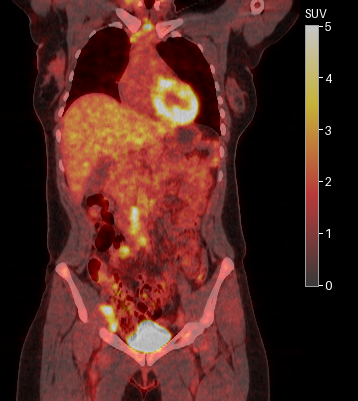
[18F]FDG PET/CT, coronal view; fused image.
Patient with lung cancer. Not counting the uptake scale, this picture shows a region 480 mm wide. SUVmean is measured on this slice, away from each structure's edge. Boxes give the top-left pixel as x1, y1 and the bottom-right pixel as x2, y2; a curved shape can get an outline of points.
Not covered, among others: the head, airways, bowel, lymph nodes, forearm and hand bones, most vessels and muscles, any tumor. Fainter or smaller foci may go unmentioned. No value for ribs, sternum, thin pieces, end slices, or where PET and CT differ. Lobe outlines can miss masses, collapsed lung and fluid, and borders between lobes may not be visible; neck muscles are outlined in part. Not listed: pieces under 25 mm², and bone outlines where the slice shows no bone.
The plane lies in the middle of the trunk.
Anatomy and uptake:
Bladder: x1=129 y1=328 x2=169 y2=351; peak above the display maximum of SUV 5
Gallbladder: x1=85 y1=159 x2=104 y2=194; mean SUV 1.2
Liver: x1=61 y1=94 x2=172 y2=203; mean SUV 2.5
Lower lobe of the left lung: x1=195 y1=118 x2=219 y2=134
Lower lobe of the right lung: x1=65 y1=97 x2=76 y2=108
Middle lobe of the right lung: x1=70 y1=66 x2=125 y2=100; mean SUV 0.6
Upper lobe of the left lung: x1=157 y1=37 x2=219 y2=119; mean SUV 0.6
Upper lobe of the right lung: x1=77 y1=28 x2=129 y2=66; mean SUV 0.5
Pancreas: x1=110 y1=159 x2=139 y2=194 and x1=145 y1=144 x2=162 y2=162; mean SUV 2.0
Stomach with its contents: x1=164 y1=126 x2=201 y2=153; mean SUV 1.2
Left lobe of the thyroid: x1=145 y1=7 x2=154 y2=14
Right lobe of the thyroid: x1=140 y1=6 x2=144 y2=14
Heart muscle: outline 163,77 177,79 189,86 197,101 196,115 189,123 167,123 166,121 161,121 151,110 150,92 153,92 158,110 171,120 186,120 192,111 192,101 187,90 178,83 162,85 159,81; mean SUV 3.7
Right atrium: x1=118 y1=67 x2=147 y2=110; mean SUV 1.7
Left ventricle: x1=151 y1=82 x2=191 y2=119; mean SUV 3.5
Right ventricle: x1=145 y1=94 x2=150 y2=111
Aorta: x1=129 y1=43 x2=154 y2=85 and x1=137 y1=186 x2=147 y2=231; mean SUV 1.9
Left common iliac artery: x1=143 y1=238 x2=150 y2=252
Left external iliac artery: x1=178 y1=309 x2=183 y2=316
Right iliac artery: x1=131 y1=242 x2=140 y2=256
Right external iliac artery: x1=108 y1=307 x2=111 y2=316; no mean, as the focus overlaps it
Left external iliac or femoral vein: x1=176 y1=315 x2=183 y2=327
Right external iliac or femoral vein: x1=109 y1=317 x2=114 y2=327
Pulmonary trunk: x1=152 y1=58 x2=165 y2=74; mean SUV 1.8
Left gluteus medius: x1=220 y1=274 x2=241 y2=331; mean SUV 1.1
Right gluteus medius: x1=47 y1=287 x2=61 y2=323; mean SUV 0.8
Left gluteus minimus: x1=215 y1=285 x2=227 y2=334; mean SUV 1.0
Right gluteus minimus: x1=60 y1=279 x2=73 y2=318; mean SUV 0.7
Left iliopsoas muscle: x1=180 y1=266 x2=219 y2=319 and x1=197 y1=341 x2=215 y2=364; mean SUV 0.9
Right iliopsoas muscle: x1=73 y1=277 x2=105 y2=363; mean SUV 0.9
Left iliac bone, acetabulum and pubis: outline 225,257 231,260 233,269 219,283 211,323 206,327 200,327 189,344 169,349 160,355 158,359 155,359 153,363 147,364 146,354 166,345 188,322 199,323 204,316 208,298 218,282 218,274; mean SUV 1.6
Right pelvic bone: outline 103,328 108,334 119,337 130,349 144,354 144,364 138,363 128,353 122,349 115,348 105,340 100,334 100,330; mean SUV 1.5
Right iliac bone: outline 60,262 64,262 67,266 69,276 79,294 79,299 85,311 84,321 79,316 68,281 57,273 55,269; mean SUV 1.7
Left clavicle: x1=156 y1=19 x2=181 y2=36; mean SUV 1.4
Right clavicle: x1=116 y1=9 x2=139 y2=33; mean SUV 1.3
Left humerus: x1=251 y1=0 x2=262 y2=14; mean SUV 1.2
Right ribs: x1=109 y1=22 x2=121 y2=27 and x1=89 y1=32 x2=95 y2=36 and x1=76 y1=51 x2=79 y2=57 and x1=70 y1=71 x2=72 y2=81 and x1=63 y1=94 x2=67 y2=100 and x1=59 y1=107 x2=62 y2=115 and x1=56 y1=131 x2=59 y2=141 and x1=59 y1=159 x2=62 y2=170
Left ribs: x1=171 y1=32 x2=180 y2=36 and x1=197 y1=45 x2=201 y2=51 and x1=210 y1=66 x2=213 y2=72 and x1=215 y1=82 x2=217 y2=91 and x1=218 y1=97 x2=222 y2=104 and x1=220 y1=111 x2=223 y2=117 and x1=220 y1=124 x2=224 y2=134 and x1=220 y1=148 x2=222 y2=156 and x1=218 y1=171 x2=222 y2=179
On PET there is increased uptake at x1=127 y1=320 x2=170 y2=351, in or next to the bladder (peak above the display maximum of SUV 5).
Focal uptake at the edge of the right external iliac artery, at x1=102 y1=307 x2=111 y2=314: peak above the display maximum of SUV 5. Focal uptake in the chest, near the midline, at x1=143 y1=22 x2=151 y2=29: peak above the display maximum of SUV 5.
There is also increased uptake at x1=132 y1=208 x2=137 y2=228 and x1=121 y1=249 x2=126 y2=252 (highest among them: peak above the display maximum of SUV 5), outside the named organs. Uptake is also increased at x1=110 y1=322 x2=115 y2=331 (peak above the display maximum of SUV 5).